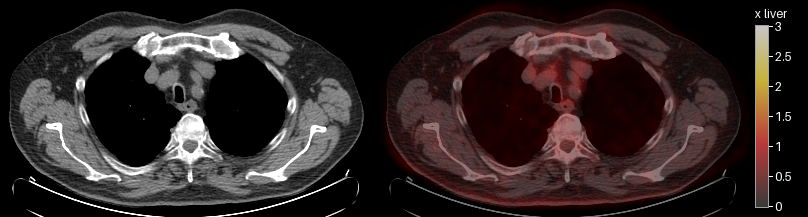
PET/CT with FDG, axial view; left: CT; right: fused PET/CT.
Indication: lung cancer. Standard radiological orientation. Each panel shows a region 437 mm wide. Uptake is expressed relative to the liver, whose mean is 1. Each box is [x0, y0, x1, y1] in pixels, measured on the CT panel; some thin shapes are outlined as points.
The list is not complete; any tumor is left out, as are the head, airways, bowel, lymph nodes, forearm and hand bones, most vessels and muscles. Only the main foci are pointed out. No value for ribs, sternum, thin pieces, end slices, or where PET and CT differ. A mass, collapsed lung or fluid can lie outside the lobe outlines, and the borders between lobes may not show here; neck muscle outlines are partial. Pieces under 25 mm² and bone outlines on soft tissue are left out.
The slice passes through the chest.
Structures:
Upper lobe of the left lung: [204, 57, 285, 155]; about 0.2 x liver
Upper lobe of the right lung: [85, 52, 179, 165]; about 0.2 x liver
Left paraspinal muscles: [194, 159, 220, 180]; about 0.2 x liver
Right paraspinal muscles: [157, 161, 184, 182]; about 0.2 x liver
Left scapula: outline 312,125 323,126 325,130 312,135 307,148 285,169 285,179 277,180 260,174 246,176 250,171 269,172 286,164 306,146
Right scapula: outline 56,122 62,126 64,144 75,156 96,171 106,175 117,174 120,179 114,176 88,178 87,168 64,148 59,132 47,127 47,124
Sternum: [157, 33, 212, 53]
Vertebrae (parts of two levels): [176, 113, 203, 134] and [165, 135, 218, 160] and [185, 158, 195, 164] and [188, 170, 192, 181]; about 0.5 x liver
Right ribs: [97, 54, 108, 65] and [76, 78, 84, 90] and [80, 107, 88, 125] and [167, 136, 175, 149] and outline 105,157 131,168 145,166 150,166 151,168 142,173 128,174 118,170
Left ribs: [228, 43, 240, 57] and [267, 64, 282, 81] and [287, 99, 294, 112] and [270, 130, 284, 150] and [206, 136, 213, 146]